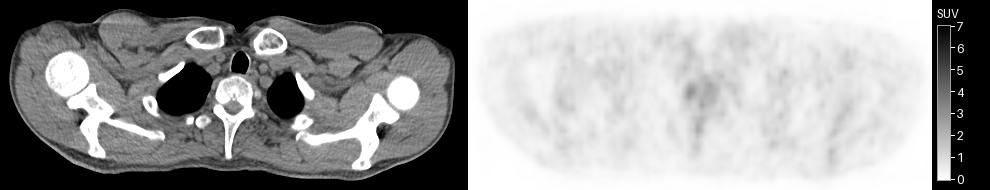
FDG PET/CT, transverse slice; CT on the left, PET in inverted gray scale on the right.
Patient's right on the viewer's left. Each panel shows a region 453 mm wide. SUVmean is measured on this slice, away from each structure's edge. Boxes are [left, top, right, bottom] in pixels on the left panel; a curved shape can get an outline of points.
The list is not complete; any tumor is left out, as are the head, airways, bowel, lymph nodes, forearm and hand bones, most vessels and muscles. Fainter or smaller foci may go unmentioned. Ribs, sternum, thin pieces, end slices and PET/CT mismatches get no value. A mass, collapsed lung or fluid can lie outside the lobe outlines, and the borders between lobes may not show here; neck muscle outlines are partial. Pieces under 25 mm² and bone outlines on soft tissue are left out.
Level of the thoracic inlet.
The left upper lobe is at [268, 75, 303, 115], SUVmean about 0.6. Right upper lobe, [157, 64, 210, 114], SUVmean about 0.5. Left deep back muscles, [236, 123, 267, 154], SUVmean about 0.5. Right deep back muscles [193, 120, 224, 151]: SUVmean about 0.7. The left clavicle is at [254, 29, 287, 54], SUVmean about 1.3. Right clavicle, [185, 27, 222, 48], SUVmean about 1.0. The left humerus is at [383, 75, 419, 113], SUVmean about 0.5. Right humerus, [45, 51, 90, 99], SUVmean about 0.4. Left scapula, outline 378,93 399,115 392,123 381,122 376,126 378,147 368,168 351,168 361,152 360,142 355,138 310,148 302,139 296,140 299,131 295,129 302,124 310,124 305,129 313,135 349,129, SUVmean about 1.2. The right scapula is at outline 91,82 98,95 114,106 109,117 112,120 142,130 149,136 101,124 97,140 104,156 90,154 80,130 86,112 70,107 66,100, SUVmean about 1.0. Vertebrae (parts of two levels) [214, 76, 253, 157] and [196, 115, 209, 126]: SUVmean about 2.1. The right ribs are at [159, 63, 183, 82] and [144, 96, 158, 115] and [186, 116, 192, 123]. Left ribs: [296, 75, 313, 99] and [291, 115, 312, 129].